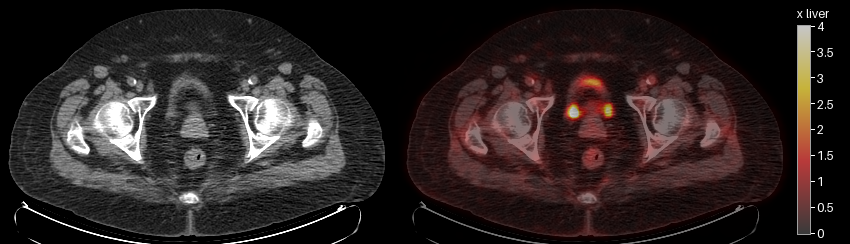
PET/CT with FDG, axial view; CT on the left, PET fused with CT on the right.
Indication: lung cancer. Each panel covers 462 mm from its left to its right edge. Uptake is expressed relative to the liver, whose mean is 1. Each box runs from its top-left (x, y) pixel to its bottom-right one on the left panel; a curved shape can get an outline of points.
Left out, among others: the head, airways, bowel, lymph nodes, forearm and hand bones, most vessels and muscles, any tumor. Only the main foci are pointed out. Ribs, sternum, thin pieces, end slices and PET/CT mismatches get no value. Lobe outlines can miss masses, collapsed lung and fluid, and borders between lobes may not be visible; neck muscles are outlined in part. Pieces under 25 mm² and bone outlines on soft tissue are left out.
Pelvis.
Anatomy and uptake:
Urinary bladder: (169, 93) to (174, 115)
Left external iliac or femoral artery: (248, 76) to (257, 84)
Right external iliac or femoral artery: (127, 78) to (135, 85)
Left external iliac or femoral vein: (241, 81) to (248, 91)
Right external iliac or femoral vein: (135, 82) to (143, 91)
Left gluteus maximus: outline (332, 139) (339, 145) (342, 161) (335, 170) (327, 174) (250, 192) (232, 199) (221, 200) (214, 195) (218, 186) (236, 176) (315, 157); mean uptake 0.3 times the liver's
Right gluteus maximus: outline (58, 148) (91, 169) (109, 173) (131, 173) (151, 180) (167, 194) (167, 199) (161, 202) (145, 201) (124, 193) (74, 182) (59, 173) (54, 166) (53, 155); mean uptake 0.3 times the liver's
Right gluteus medius: (57, 107) to (70, 135); mean uptake 0.4 times the liver's
Left iliopsoas: (259, 77) to (286, 97); mean uptake 0.4 times the liver's
Right iliopsoas: (104, 80) to (122, 96)
Left hip bone around the acetabulum: outline (229, 96) (257, 99) (257, 105) (248, 113) (250, 125) (256, 125) (264, 132) (278, 137) (249, 161) (246, 161) (250, 149) (249, 135) (240, 112) (231, 104); mean uptake 0.5 times the liver's
Right hip bone around the acetabulum: outline (150, 97) (155, 97) (155, 101) (142, 120) (138, 138) (141, 158) (137, 161) (112, 143) (111, 139) (126, 134) (136, 120) (137, 115) (126, 102) (134, 98); mean uptake 0.5 times the liver's
Coccyx or lowest sacrum: (180, 193) to (197, 202)
Left femur: (255, 98) to (292, 135) and (304, 122) to (321, 145); mean uptake 0.2 times the liver's
Right femur: (93, 102) to (132, 139) and (67, 124) to (88, 153); mean uptake 0.3 times the liver's
Increased uptake in or close to the urinary bladder lies at (169, 104) to (182, 118); peak over 4 x liver, where the scale ends.
There is also increased uptake at (205, 104) to (213, 116) and (188, 80) to (201, 84) (highest among them: peak uptake 3.7 times the liver's mean).